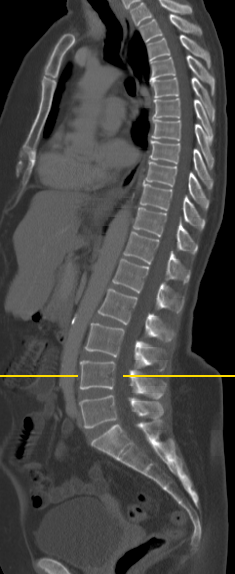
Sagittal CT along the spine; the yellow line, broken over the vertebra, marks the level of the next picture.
The line runs through the body of L4.
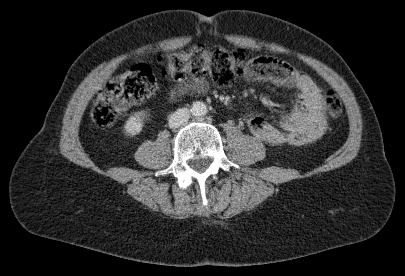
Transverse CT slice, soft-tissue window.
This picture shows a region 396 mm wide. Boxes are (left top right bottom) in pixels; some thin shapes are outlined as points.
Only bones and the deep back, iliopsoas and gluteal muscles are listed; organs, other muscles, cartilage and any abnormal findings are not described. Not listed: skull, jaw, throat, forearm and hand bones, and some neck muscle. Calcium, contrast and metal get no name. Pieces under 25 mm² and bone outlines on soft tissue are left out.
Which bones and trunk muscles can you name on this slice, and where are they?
Part of L3 at (184 177 191 186). The L4 vertebra is at outline 192,123 213,126 221,139 225,157 235,165 226,169 219,167 216,173 205,178 205,203 199,181 193,175 187,175 182,185 171,172 156,175 173,162 176,136. Left deep back muscles at (210 174 268 216). Right deep back muscles at (130 180 198 216). Left psoas at (224 124 263 163). The right psoas is at (138 132 169 168).